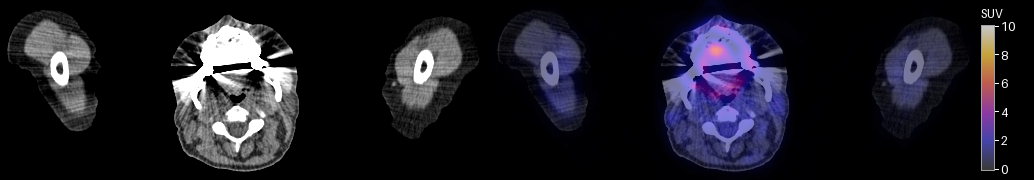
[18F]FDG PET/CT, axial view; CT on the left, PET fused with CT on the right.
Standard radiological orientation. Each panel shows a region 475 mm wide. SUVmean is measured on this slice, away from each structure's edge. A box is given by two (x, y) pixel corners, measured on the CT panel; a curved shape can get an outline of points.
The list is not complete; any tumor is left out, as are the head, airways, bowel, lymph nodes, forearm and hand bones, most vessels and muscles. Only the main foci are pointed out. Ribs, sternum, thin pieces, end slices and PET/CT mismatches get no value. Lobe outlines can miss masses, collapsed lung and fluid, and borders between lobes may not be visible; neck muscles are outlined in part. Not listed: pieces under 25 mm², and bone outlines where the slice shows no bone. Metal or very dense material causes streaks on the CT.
Level of the upper cervical spine.
[{"structure": "left humerus", "location": "(414, 50)-(432, 83)", "uptake": "SUVmean 0.7"}, {"structure": "right humerus", "location": "(51, 51)-(68, 85)", "uptake": "SUVmean 0.9"}, {"structure": "cervical vertebrae (parts of two levels)", "location": "(226, 105)-(248, 120) and (249, 119)-(262, 134) and (250, 119)-(258, 124) and (213, 122)-(248, 151)"}]
There is a focus of increased uptake at the level of the upper neck, over 4 cm in front of the spine (peak SUV 6.0 in this picture), at (208, 42)-(241, 81). Focal uptake at the level of the upper neck, near the midline, in front of the spine, at (200, 64)-(254, 99): peak SUV 4.5 in this picture. A focus of increased uptake lies at the level of the upper neck, over 4 cm in front of the spine, at (253, 47)-(265, 70); peak SUV 3.8 in this picture. Focal uptake at the level of the upper neck, over 4 cm in front of the spine, near the midline, at (227, 24)-(237, 32): peak SUV 3.4 in this picture.